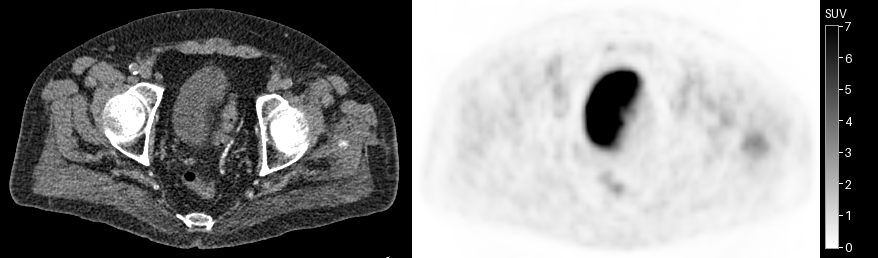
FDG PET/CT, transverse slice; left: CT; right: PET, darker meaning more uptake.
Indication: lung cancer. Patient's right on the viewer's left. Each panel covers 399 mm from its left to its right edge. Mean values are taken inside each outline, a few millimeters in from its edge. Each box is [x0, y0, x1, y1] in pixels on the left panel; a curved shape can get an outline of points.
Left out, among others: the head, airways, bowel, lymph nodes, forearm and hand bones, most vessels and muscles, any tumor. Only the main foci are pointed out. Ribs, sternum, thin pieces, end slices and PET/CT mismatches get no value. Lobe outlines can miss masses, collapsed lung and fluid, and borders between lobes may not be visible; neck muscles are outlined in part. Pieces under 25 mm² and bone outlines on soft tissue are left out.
The slice passes through the pelvis.
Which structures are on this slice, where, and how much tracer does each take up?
The urinary bladder is at [173, 66, 226, 144], peak above SUV 7, the top of the scale. Left external iliac or femoral artery at [281, 78, 292, 88]. Right external iliac or femoral artery: [129, 63, 138, 74]. Left external iliac or femoral vein at [267, 78, 280, 91]. Right external iliac or femoral vein: [139, 66, 151, 78]. Left gluteus maximus [233, 175, 369, 226]: SUVmean 0.6. Right gluteus maximus outline 47,156 54,156 67,166 100,173 137,187 168,212 171,225 156,228 108,203 42,191 36,183 36,176: SUVmean 0.7. Left gluteus medius, [312, 132, 362, 180], SUVmean 1.2. Right gluteus medius, [49, 107, 83, 160], SUVmean 1.0. The left gluteus minimus is at outline 339,123 343,129 331,149 308,168 304,168 313,150, SUVmean 1.2. The right gluteus minimus is at [76, 115, 106, 149], SUVmean 0.8. Left iliopsoas [292, 81, 332, 103]: SUVmean 1.0. Right iliopsoas [89, 64, 126, 88]: SUVmean 0.9. The left ilium and acetabulum are at [256, 93, 308, 175], SUVmean 0.8. Right ilium and acetabulum [109, 83, 163, 165]: SUVmean 0.9. The sacrum is at [176, 213, 214, 228], SUVmean 0.5. The left femur is at [275, 111, 308, 144], SUVmean 0.9. Right femur [101, 94, 144, 136]: SUVmean 0.7.